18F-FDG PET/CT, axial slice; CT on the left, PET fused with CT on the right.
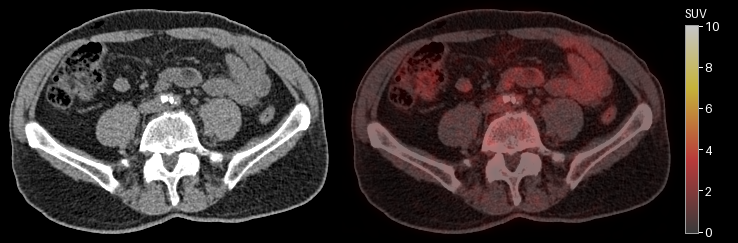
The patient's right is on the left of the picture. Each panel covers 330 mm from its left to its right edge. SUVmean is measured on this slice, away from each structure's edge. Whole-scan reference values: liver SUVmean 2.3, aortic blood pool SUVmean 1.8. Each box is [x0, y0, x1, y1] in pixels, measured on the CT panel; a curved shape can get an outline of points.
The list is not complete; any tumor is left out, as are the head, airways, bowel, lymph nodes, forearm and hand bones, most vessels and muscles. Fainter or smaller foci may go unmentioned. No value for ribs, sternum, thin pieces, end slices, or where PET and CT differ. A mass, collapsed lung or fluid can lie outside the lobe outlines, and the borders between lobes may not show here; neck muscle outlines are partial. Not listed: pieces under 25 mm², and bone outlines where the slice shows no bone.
Level of the iliac crests.
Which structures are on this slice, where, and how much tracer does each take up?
Anatomy and uptake:
Left common iliac artery: [169, 94, 181, 106]
Right common iliac artery: [154, 93, 168, 104]
Left common iliac vein: [156, 105, 168, 112]
Right common iliac vein: [139, 102, 153, 113]
Left deep back muscles: [180, 176, 221, 209]; SUVmean about 0.8
Right deep back muscles: [122, 174, 167, 212]; SUVmean about 0.8
Left gluteus medius: outline 294,136 298,136 298,141 284,158 261,172 248,173 259,160; SUVmean about 0.6
Right gluteus medius: outline 40,153 56,157 84,171 93,181 83,183 69,178 42,161; SUVmean about 0.6
Left psoas: [200, 99, 239, 138]; SUVmean about 0.8
Right psoas: [97, 105, 138, 146]; SUVmean about 0.8
Left ilium: outline 300,102 309,108 309,126 297,130 254,161 230,189 223,177 234,154 250,150 269,139; SUVmean about 0.8
Right ilium: outline 28,122 38,123 65,150 110,167 118,186 109,192 84,170 39,147 32,147 25,133; SUVmean about 0.7
Sacrum: [209, 153, 222, 161] and [122, 159, 128, 166]
Vertebra: [140, 113, 208, 153] and outline 180,157 188,160 195,173 179,177 175,185 178,201 173,204 168,185 162,179 146,179 157,160 161,160 161,166 172,173; SUVmean about 1.5